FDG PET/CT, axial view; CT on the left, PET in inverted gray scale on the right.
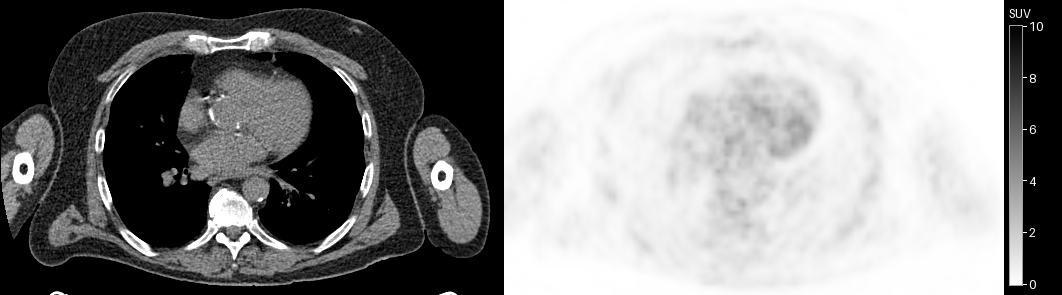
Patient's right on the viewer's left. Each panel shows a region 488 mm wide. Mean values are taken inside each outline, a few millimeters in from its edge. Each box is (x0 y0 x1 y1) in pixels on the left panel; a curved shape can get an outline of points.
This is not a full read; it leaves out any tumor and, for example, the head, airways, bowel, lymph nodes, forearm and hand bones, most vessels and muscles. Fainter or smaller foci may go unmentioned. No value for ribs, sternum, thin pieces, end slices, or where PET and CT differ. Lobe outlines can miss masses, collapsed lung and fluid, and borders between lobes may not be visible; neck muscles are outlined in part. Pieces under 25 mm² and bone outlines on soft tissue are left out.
Chest.
Anatomy and uptake:
Left lower lobe: (260 153 364 243); SUVmean 0.7
Right lower lobe: (106 156 210 246); SUVmean 0.6
Right middle lobe: (104 56 190 169); SUVmean 0.5
Left upper lobe: (277 53 364 158) and (254 53 271 60); SUVmean 0.4
Right upper lobe: outline 183,55 188,56 187,60 176,69 123,87 127,79 149,62
Myocardium: outline 281,78 300,79 313,96 310,126 299,143 288,151 274,151 266,141 287,135 297,123 301,107 297,93 281,87 256,114 243,106 243,101 261,87; SUVmean 2.4
Left atrium: (197 130 265 174); SUVmean 2.1
Right atrium: (177 88 205 132); SUVmean 1.9
Left ventricle: (240 88 300 141); SUVmean 2.3
Right ventricle: (214 68 273 101); SUVmean 1.6
Aorta: (241 176 270 201) and (211 104 230 126); SUVmean 1.6
Left deep back muscles: (240 245 288 269); SUVmean 0.9
Right deep back muscles: (184 245 230 271); SUVmean 0.8
Left humerus: (431 160 452 190); SUVmean 0.8
Right humerus: (13 151 33 184); SUVmean 0.8
Sternum: (210 35 249 50)
Vertebrae (parts of two levels): (214 192 251 227) and (217 233 225 238) and (240 233 248 238) and (217 238 248 257); SUVmean 2.0
Right ribs: (106 73 130 101) and (95 128 103 152) and (98 178 111 209) and (186 221 216 249) and outline 123,230 130,232 145,242 150,251 157,254 147,255 135,248 124,237 121,232
Left ribs: (335 68 356 92) and (363 113 370 137) and (360 164 371 197) and outline 352,218 354,219 353,223 342,237 327,248 314,251 335,230 and outline 255,220 266,235 289,249 271,246 254,235 250,228